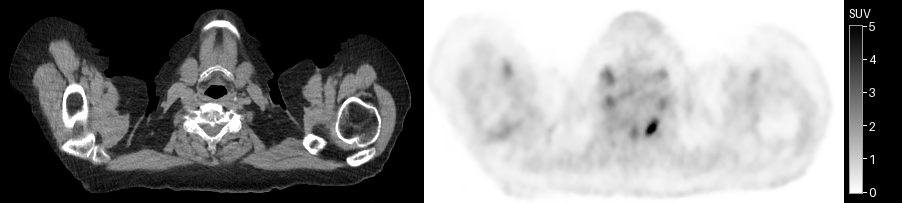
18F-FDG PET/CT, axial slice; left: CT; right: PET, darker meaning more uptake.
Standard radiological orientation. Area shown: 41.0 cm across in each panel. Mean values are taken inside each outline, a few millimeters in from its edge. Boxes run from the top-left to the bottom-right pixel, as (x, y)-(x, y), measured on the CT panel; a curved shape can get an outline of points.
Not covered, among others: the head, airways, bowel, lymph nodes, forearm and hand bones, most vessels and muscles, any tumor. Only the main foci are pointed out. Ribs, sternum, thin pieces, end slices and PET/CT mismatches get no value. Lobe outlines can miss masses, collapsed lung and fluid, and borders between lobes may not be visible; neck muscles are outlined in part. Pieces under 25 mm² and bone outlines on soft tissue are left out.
Middle of the neck.
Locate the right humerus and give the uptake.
At (62, 83)-(87, 128); SUVmean 0.7.
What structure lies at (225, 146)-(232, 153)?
Left deep back muscles (part).
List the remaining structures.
Cervical vertebra: (184, 104)-(240, 149); SUVmean 1.4
Right clavicle: (92, 147)-(105, 160)
Left humerus: (335, 97)-(380, 147); SUVmean 0.3
Left scapula: (347, 147)-(373, 165)
Right scapula: (63, 133)-(93, 156); SUVmean 0.7
Left clavicle: (303, 135)-(326, 153); SUVmean 0.5